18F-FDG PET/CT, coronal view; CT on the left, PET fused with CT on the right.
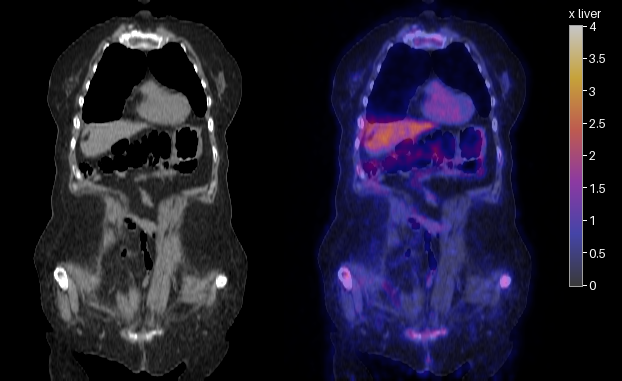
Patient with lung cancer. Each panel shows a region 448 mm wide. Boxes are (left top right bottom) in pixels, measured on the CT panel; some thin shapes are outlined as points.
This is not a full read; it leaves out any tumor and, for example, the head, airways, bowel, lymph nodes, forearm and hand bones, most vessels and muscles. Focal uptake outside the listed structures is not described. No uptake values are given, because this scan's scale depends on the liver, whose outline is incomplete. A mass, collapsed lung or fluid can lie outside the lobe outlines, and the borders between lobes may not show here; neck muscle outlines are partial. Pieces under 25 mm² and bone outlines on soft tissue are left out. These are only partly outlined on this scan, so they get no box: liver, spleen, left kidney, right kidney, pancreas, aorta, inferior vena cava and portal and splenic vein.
The plane lies in the front part of the trunk.
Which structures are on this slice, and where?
On this slice:
Right middle lobe: (83 84 130 121)
Left upper lobe: (147 44 206 115)
Right upper lobe: (90 44 146 86)
Stomach: (173 128 201 158)
Myocardium: (168 94 190 118)
Left ventricle: (178 103 184 111)
Right ventricle: (137 81 181 124)
Right iliopsoas: (71 294 75 308)
Left ilium: (216 275 225 286)
Left pubic bone near the pubic tubercle: (148 331 154 336)
Right ilium: (54 269 67 289)
Right pubic bone near the pubic tubercle: (129 334 135 339)
Sternum: (127 31 160 49)
Right ribs: (104 44 107 49) and (94 66 96 71) and (86 81 89 90) and (79 97 83 105) and (74 119 78 127) and (71 141 74 149)
Left ribs: (194 66 196 71) and (202 81 205 86) and (207 97 210 105) and (208 119 212 130) and (213 147 217 158)